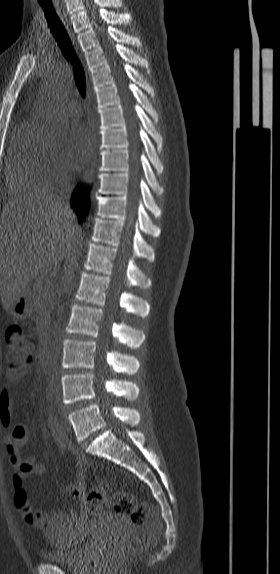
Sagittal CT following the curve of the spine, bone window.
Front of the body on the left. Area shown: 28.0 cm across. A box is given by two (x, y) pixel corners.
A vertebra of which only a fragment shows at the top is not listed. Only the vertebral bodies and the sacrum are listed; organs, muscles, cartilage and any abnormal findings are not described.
C7: (66, 0)-(82, 11) (cut by the top edge). T1: (71, 12)-(88, 29). T2: (79, 30)-(97, 48). T3 at (85, 52)-(103, 67). T4: (93, 68)-(112, 85). T5: (97, 87)-(118, 104). T6 at (101, 108)-(123, 127). T7: (101, 129)-(127, 147). The T8 vertebra is at (101, 150)-(128, 170). T9: (100, 173)-(128, 193). T10: (99, 197)-(125, 217). T11 at (93, 220)-(121, 244). The T12 vertebra is at (86, 245)-(115, 273). The L1 vertebra is at (77, 274)-(107, 304). L2: (67, 306)-(101, 334). L3 at (62, 340)-(95, 367). L4 at (62, 375)-(94, 402). The L5 vertebra is at (69, 405)-(102, 438). Sacrum and coccyx: (86, 429)-(175, 561).